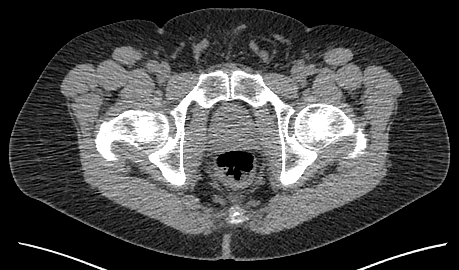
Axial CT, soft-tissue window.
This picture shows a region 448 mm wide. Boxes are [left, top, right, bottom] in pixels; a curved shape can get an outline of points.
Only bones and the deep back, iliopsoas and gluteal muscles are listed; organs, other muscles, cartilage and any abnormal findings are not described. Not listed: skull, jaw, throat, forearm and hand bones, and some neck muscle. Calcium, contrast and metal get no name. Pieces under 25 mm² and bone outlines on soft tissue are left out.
Pelvic level.
Left acetabulum, ischium and pubic bone: outline 237,70 259,75 280,101 293,108 288,118 288,134 314,148 316,158 293,183 283,184 280,180 281,142 274,105 268,101 252,106 232,97 231,76. Right acetabulum, ischium and pubic bone: outline 214,71 227,75 227,98 208,107 194,101 188,105 182,142 185,180 182,184 171,183 149,160 149,155 169,138 175,137 177,125 171,111 194,89 201,75. Coccyx or lowest sacrum: [229, 210, 242, 223]. Left femur at [294, 104, 366, 157]. The right femur is at [95, 110, 169, 161]. Left gluteus maximus at outline 374,156 381,158 382,172 379,180 367,191 279,231 265,232 255,226 261,212 280,196 313,187 349,165. The right gluteus maximus is at outline 89,159 118,175 194,202 210,216 210,227 199,234 181,231 104,195 86,175. The right gluteus medius is at [78, 116, 93, 143]. Left iliopsoas: [312, 68, 345, 104]. The right iliopsoas is at [123, 70, 154, 100].